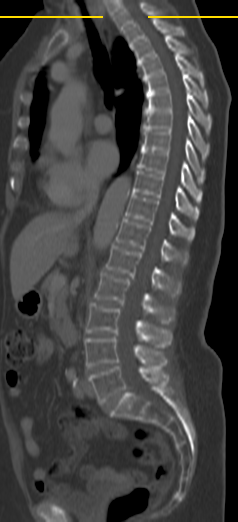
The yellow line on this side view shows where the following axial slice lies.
The line runs through the body of T1.
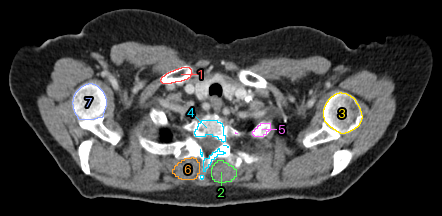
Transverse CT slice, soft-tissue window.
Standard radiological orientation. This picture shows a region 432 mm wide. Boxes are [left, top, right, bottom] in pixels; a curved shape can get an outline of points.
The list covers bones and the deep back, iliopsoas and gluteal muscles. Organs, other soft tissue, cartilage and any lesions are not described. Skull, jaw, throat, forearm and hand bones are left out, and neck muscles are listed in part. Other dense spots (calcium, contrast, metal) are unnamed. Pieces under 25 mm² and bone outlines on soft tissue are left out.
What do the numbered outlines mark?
1: right clavicle
2: left deep back muscles
3: left humerus
4: T1 vertebra
5: left 1st rib
6: right deep back muscles
7: right humerus
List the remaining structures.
Part of T2: [175, 140, 202, 159] and [220, 146, 240, 165]
Left 2nd rib: [240, 154, 256, 162]
Right 1st rib: [151, 109, 166, 124]
Right 2nd rib: [140, 138, 184, 154]
Left clavicle: [239, 71, 266, 87]
Left scapula: [304, 122, 341, 147] and [332, 150, 353, 173]
Right scapula: outline 103,117 103,124 118,132 119,139 111,143 95,138 88,154 89,172 86,173 80,163 78,148 94,136 80,125 79,120